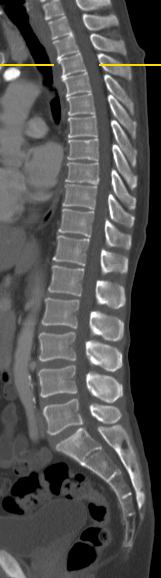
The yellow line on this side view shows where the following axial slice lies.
Level: T4.
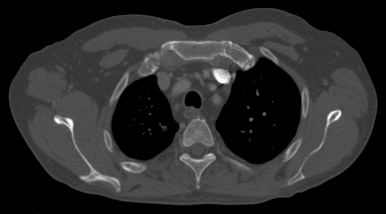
Axial CT, bone window.
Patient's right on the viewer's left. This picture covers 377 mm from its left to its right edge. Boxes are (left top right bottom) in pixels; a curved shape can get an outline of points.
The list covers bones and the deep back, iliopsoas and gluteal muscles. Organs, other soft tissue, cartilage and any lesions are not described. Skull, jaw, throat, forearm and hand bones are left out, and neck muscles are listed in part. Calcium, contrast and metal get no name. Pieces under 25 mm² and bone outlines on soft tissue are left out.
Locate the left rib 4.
At (284 139 300 161).
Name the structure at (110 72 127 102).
Right rib 2.
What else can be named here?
Left rib 2: (261 48 278 64)
Right scapula: outline 56,115 69,117 73,121 78,148 96,170 119,181 119,190 104,181 85,181 81,178 89,169 75,148 69,129 54,121
Left paraspinal muscles: (204 165 235 188)
Right rib 3: (104 131 112 152)
Left rib 5: (216 146 247 171)
Right rib 4: (122 162 146 172)
Right paraspinal muscles: (161 163 193 187)
Left rib 1: (245 56 253 68)
T4: (182 117 213 145) and outline 182,154 187,154 193,159 210,156 215,156 215,159 203,169 197,182 193,169 179,159
Sternum: (166 41 226 60)
Left rib 3: (302 89 307 118)
Right rib 1: (139 60 156 75)
Left scapula: outline 336,109 341,111 341,115 328,126 320,148 304,162 301,169 303,177 288,183 306,157 322,141 327,115